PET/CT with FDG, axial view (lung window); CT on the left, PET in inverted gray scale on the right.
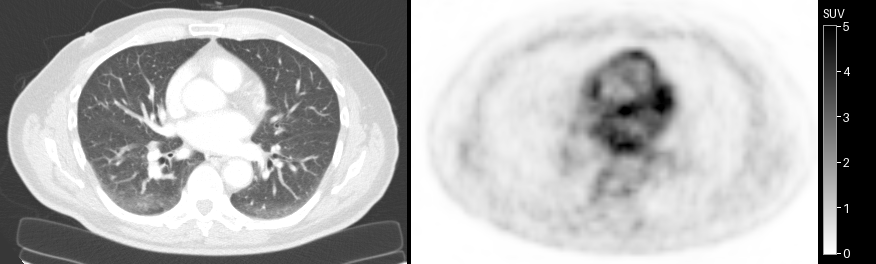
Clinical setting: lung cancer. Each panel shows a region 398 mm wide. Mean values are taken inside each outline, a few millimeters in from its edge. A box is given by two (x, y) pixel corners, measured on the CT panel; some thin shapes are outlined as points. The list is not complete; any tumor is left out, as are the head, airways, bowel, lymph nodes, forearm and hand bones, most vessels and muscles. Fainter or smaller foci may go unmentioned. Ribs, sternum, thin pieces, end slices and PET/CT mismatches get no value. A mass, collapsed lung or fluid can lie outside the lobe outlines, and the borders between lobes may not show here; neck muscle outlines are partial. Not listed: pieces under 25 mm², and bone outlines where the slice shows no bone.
The slice passes through the chest.
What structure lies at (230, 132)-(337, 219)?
Left lower lobe, SUVmean about 0.5.
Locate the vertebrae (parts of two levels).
Outline (202, 166) (211, 168) (220, 178) (223, 188) (221, 210) (234, 218) (240, 226) (238, 230) (227, 227) (215, 217) (201, 219) (193, 216) (177, 227) (167, 225) (189, 207) (189, 180) and (198, 221)-(211, 231).
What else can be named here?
Sternum: (189, 24)-(223, 35)
Right upper lobe: (164, 38)-(208, 47)
Left upper lobe: (216, 38)-(340, 147); SUVmean about 0.5
Aorta: (182, 80)-(223, 111) and (222, 160)-(251, 187); SUVmean about 2.1
Left scapula: (332, 153)-(364, 193)
Right middle lobe: (78, 43)-(200, 140); SUVmean about 0.5
Left ribs: (279, 35)-(320, 65) and (333, 80)-(343, 96) and (341, 109)-(348, 127) and (333, 141)-(341, 167) and outline (316, 194) (317, 200) (300, 219) (272, 228) (249, 229) (228, 214) (222, 204) (227, 197) (245, 217) (259, 222) (274, 221) (294, 214)
Right ribs: (88, 37)-(135, 73) and (70, 86)-(80, 100) and (68, 111)-(75, 130) and (75, 143)-(84, 170) and outline (99, 189) (122, 211) (138, 217) (157, 217) (168, 212) (179, 203) (183, 193) (186, 205) (160, 225) (135, 222) (108, 210)
Right deep back muscles: (162, 221)-(198, 239); SUVmean about 0.8
Left atrium: (187, 111)-(248, 150); SUVmean about 3.3
Right lower lobe: (79, 126)-(204, 214); SUVmean about 0.6
Right atrium: (164, 71)-(186, 113); SUVmean about 2.3
Right ventricle: (202, 55)-(243, 88); SUVmean about 2.4
Right scapula: outline (46, 139) (54, 142) (61, 168) (72, 178) (79, 180) (83, 186) (79, 186) (61, 171) (46, 150)
Left deep back muscles: (210, 225)-(246, 242); SUVmean about 0.9